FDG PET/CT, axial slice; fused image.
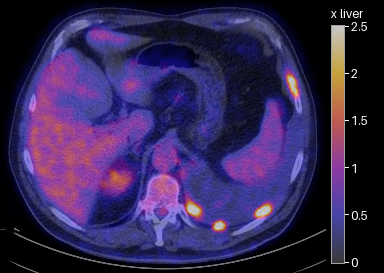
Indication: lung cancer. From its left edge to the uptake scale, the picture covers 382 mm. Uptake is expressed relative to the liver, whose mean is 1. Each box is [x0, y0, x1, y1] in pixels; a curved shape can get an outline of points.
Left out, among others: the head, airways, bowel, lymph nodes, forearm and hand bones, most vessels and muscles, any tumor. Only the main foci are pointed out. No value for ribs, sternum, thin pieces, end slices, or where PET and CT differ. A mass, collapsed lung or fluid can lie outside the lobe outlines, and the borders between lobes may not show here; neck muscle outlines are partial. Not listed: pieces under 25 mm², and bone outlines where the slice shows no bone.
Abdominal level.
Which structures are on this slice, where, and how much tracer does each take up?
On this slice:
- Right adrenal gland: [124, 142, 139, 159]
- Right kidney: [107, 171, 130, 194]
- Liver: [29, 30, 153, 221]; mean uptake on this slice 0.9 times the whole liver's mean
- Spleen: [221, 99, 281, 180]; mean uptake 0.9 times the liver's
- Stomach: [134, 41, 226, 147]; mean uptake 0.4 times the liver's
- Aorta: [152, 145, 176, 171]; mean uptake 0.9 times the liver's
- Inferior vena cava: [127, 127, 147, 141]
- Portal and splenic vein: [95, 123, 115, 131] and [120, 108, 126, 117]
- Left deep back muscles: [164, 227, 212, 248]; mean uptake 0.4 times the liver's
- Right deep back muscles: [104, 224, 154, 244]; mean uptake 0.3 times the liver's
- Vertebrae (parts of two levels): [143, 175, 178, 224] and [154, 224, 164, 245]; mean uptake 1.1 times the liver's
- Right ribs: [29, 95, 34, 111] and [24, 149, 32, 172] and [134, 202, 142, 216] and [50, 208, 82, 230]
- Left ribs: [295, 94, 301, 113] and [291, 153, 302, 181] and [178, 205, 196, 227] and [232, 217, 264, 235]
There is increased uptake outside the named organs at [214, 222, 224, 229] (peak above 2.5 times the liver's mean, the top of the scale). Uptake is also increased at [255, 205, 270, 216], [187, 204, 200, 214] and [288, 76, 296, 93] (highest among them: peak above 2.5 times the liver's mean, the top of the scale).